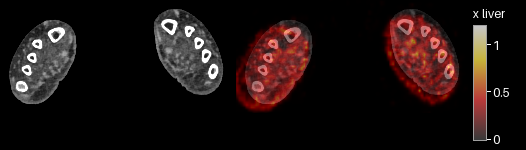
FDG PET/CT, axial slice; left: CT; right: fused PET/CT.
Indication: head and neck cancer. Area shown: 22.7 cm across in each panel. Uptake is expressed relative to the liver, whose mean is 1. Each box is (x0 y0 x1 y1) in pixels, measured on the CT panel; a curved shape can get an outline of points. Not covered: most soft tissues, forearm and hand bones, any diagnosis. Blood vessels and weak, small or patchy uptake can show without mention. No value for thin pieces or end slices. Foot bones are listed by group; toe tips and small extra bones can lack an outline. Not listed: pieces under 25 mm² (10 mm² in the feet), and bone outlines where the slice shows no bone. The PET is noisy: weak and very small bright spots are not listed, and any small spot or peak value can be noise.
Ankle or foot level.
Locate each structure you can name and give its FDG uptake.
Anatomy and uptake:
- Left metatarsals: (194 37 210 62) and (161 19 176 34) and (208 64 217 79) and (184 26 193 36)
- Right metatarsals: (48 27 64 42) and (16 81 27 91) and (22 65 30 75) and (27 53 36 62) and (32 39 41 48); about 0.3 x liver